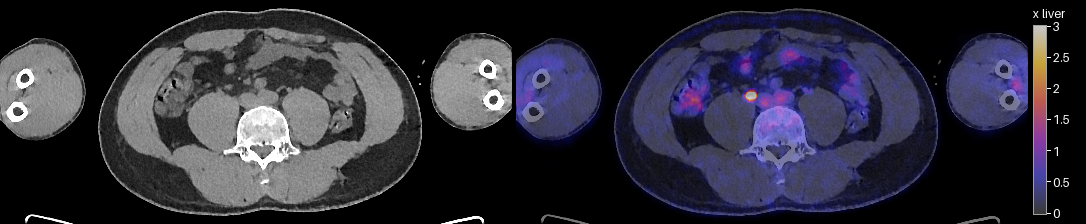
FDG PET/CT, transverse slice; CT on the left, PET fused with CT on the right.
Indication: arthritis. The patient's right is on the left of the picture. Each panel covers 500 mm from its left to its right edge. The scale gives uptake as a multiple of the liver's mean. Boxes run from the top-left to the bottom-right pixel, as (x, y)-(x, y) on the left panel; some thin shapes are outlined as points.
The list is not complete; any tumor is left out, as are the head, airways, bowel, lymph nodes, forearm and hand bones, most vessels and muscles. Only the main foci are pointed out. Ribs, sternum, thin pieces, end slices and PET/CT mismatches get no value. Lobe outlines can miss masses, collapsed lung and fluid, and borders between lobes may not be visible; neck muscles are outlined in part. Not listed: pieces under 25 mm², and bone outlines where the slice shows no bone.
The slice passes through the abdomen.
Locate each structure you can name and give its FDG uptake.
Structures:
Left common iliac artery: (269, 92)-(277, 100)
Right common iliac artery: (258, 89)-(267, 97)
Inferior vena cava: (241, 94)-(254, 106)
Left deep back muscles: (271, 155)-(331, 199); mean uptake 0.2 times the liver's
Right deep back muscles: (194, 158)-(259, 204); mean uptake 0.2 times the liver's
Left psoas: (284, 91)-(327, 142); mean uptake 0.2 times the liver's
Right psoas: (189, 94)-(237, 147); mean uptake 0.2 times the liver's
Vertebra: (224, 107)-(298, 169); mean uptake 0.6 times the liver's
There is increased uptake outside the named organs at (229, 91)-(240, 100) (peak above 3 times the liver's mean, the top of the scale).